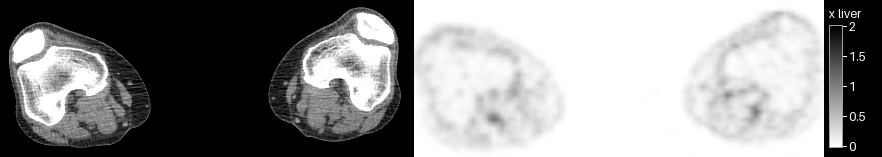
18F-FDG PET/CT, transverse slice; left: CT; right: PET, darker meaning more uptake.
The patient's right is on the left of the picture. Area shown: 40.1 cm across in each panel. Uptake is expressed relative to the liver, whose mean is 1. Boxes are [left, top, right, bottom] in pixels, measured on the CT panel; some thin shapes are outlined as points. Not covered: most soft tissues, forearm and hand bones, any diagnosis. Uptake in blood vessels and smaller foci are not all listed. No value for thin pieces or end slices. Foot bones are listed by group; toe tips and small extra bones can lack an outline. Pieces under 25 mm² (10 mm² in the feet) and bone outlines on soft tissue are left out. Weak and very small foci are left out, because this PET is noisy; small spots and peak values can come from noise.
Knee region.
Anatomy and uptake:
Left femur: [303, 33, 390, 110]; mean uptake 0.1 times the liver's
Right femur: [17, 46, 107, 125]; mean uptake 0.1 times the liver's
Left patella: [356, 13, 393, 44]; mean uptake 0.1 times the liver's
Right patella: [13, 30, 44, 62]; mean uptake 0.2 times the liver's